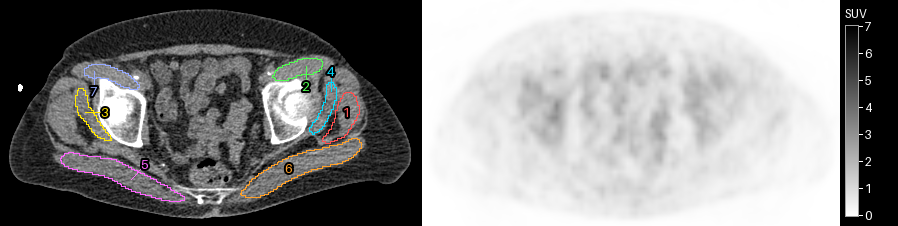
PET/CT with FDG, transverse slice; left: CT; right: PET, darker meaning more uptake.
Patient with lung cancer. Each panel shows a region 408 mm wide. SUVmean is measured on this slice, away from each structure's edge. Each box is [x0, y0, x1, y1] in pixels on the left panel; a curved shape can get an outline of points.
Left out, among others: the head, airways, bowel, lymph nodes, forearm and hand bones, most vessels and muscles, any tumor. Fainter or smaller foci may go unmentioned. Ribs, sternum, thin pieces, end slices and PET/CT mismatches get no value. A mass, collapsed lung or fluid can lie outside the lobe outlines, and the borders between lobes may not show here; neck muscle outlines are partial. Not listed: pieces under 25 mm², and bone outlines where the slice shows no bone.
Pelvic level.
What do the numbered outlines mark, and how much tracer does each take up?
1: left gluteus medius, SUVmean about 0.8
2: left iliopsoas, SUVmean about 1.2
3: right gluteus minimus, SUVmean about 0.8
4: left gluteus minimus, SUVmean about 0.7
5: right gluteus maximus, SUVmean about 0.7
6: left gluteus maximus, SUVmean about 0.7
7: right iliopsoas, SUVmean about 1.1
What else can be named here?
Left external iliac or femoral artery: [266, 65, 274, 74]
Right external iliac or femoral artery: [132, 70, 142, 78]
Left external iliac or femoral vein: [258, 72, 268, 83]
Right external iliac or femoral vein: [140, 75, 151, 89]
Right gluteus medius: [46, 95, 87, 149]; SUVmean about 0.7
Left ilium and acetabulum: [261, 79, 308, 143]; SUVmean about 1.8
Right ilium and acetabulum: [98, 79, 145, 146]; SUVmean about 1.9
Coccyx or lowest sacrum: [177, 185, 230, 203]
Left femur: [284, 92, 312, 119]; SUVmean about 1.1